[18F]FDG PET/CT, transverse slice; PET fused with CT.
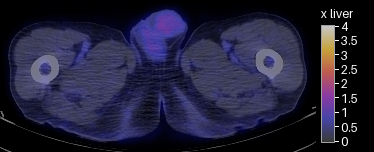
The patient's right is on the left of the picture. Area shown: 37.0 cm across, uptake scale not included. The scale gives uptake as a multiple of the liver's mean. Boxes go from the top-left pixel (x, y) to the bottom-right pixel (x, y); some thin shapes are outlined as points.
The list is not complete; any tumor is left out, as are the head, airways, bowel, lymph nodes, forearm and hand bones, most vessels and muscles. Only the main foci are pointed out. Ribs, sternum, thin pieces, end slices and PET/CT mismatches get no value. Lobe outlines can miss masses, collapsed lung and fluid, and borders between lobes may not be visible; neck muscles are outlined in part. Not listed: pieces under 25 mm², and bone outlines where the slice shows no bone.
Upper thighs.
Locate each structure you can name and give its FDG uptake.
The left gluteus maximus is at (238, 91) to (271, 113), mean uptake 0.3 times the liver's. The right gluteus maximus is at (49, 96) to (94, 122), mean uptake 0.3 times the liver's. Left femur, (256, 48) to (282, 77), mean uptake 0.3 times the liver's. The right femur is at (31, 55) to (58, 83), mean uptake 0.3 times the liver's.